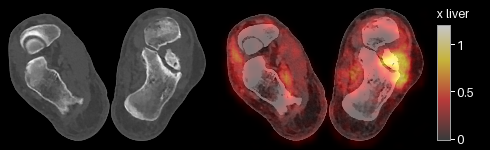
[18F]FDG PET/CT, axial view (bone window); left: CT; right: fused PET/CT.
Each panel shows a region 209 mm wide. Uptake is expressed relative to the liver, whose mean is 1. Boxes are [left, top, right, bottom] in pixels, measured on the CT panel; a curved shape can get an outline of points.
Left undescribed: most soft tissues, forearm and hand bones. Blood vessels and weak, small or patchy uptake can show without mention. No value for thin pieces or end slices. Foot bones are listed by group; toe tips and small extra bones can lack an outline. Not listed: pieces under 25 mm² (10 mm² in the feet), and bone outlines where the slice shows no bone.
The slice passes through the ankles or feet.
Left tarsal bones [125, 16, 184, 120]: mean uptake 0.2 times the liver's outside the focus. Right tarsal bones, [19, 24, 86, 117], mean uptake 0.1 times the liver's.
Focal uptake in the left tarsal bones, at [165, 54, 187, 68]: peak uptake 1.0 times the liver's mean. Blood vessels and other physiologic uptake can look like this, as can disease.